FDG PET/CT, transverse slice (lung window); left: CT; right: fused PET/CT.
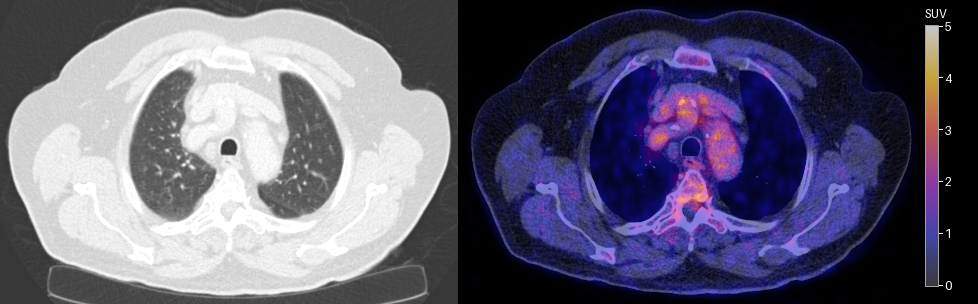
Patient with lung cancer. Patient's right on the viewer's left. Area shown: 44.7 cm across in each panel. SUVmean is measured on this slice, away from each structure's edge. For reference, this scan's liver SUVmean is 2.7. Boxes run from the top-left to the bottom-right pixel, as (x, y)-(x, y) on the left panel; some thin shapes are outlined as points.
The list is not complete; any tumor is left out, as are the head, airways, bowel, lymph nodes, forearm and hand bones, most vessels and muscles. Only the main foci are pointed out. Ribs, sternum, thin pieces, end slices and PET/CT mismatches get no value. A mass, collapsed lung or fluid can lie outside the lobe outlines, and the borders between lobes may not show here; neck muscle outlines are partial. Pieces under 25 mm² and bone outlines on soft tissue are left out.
Thoracic level.
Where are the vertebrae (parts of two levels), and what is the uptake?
At (211, 170)-(245, 201) and outline (217, 202) (225, 229) (218, 224) (213, 224) (198, 234) (194, 234) (193, 230) (196, 225) (202, 219) (213, 214) (214, 205) and (233, 208)-(264, 232) and (226, 221)-(238, 235) and (226, 238)-(230, 249); SUVmean about 2.2.
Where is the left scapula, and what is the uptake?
Outline (370, 184) (383, 184) (386, 188) (383, 192) (374, 194) (363, 215) (335, 238) (336, 246) (344, 251) (333, 254) (317, 247) (359, 216) (365, 208) (366, 190) and (298, 245)-(314, 255); SUVmean about 1.0.
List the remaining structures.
Left lower lobe: (260, 196)-(299, 218)
Right upper lobe: (129, 68)-(215, 220); SUVmean about 0.7, well below the liver
Aorta: (245, 127)-(278, 178); SUVmean about 2.1, below the liver
Left upper lobe: (257, 73)-(342, 215); SUVmean about 0.6, well below the liver
Right ribs: (134, 58)-(181, 117) and (123, 171)-(139, 210) and outline (207, 195) (210, 210) (191, 229) (172, 234) (160, 234) (154, 229) (170, 222) (185, 221) (201, 207)
Right scapula: outline (87, 183) (94, 185) (97, 210) (101, 217) (110, 225) (117, 228) (134, 244) (142, 248) (150, 249) (152, 258) (150, 262) (132, 258) (130, 256) (133, 253) (131, 244) (120, 232) (109, 228) (99, 219) (95, 212) (93, 198) (89, 194) (82, 194) (74, 189) (76, 184); SUVmean about 1.1
Left deep back muscles: (234, 228)-(269, 250); SUVmean about 0.8
Left ribs: outline (283, 59) (287, 59) (291, 64) (301, 65) (322, 91) (326, 101) (323, 100) (315, 87) (296, 70) (277, 69) (283, 63) and outline (347, 153) (349, 153) (349, 173) (347, 174) (346, 186) (338, 201) (331, 207) (342, 177) (343, 162) and outline (248, 198) (253, 209) (272, 218) (297, 224) (313, 223) (292, 232) (268, 229) (245, 207)
Sternum: (208, 45)-(251, 70)
Right deep back muscles: (190, 228)-(222, 257); SUVmean about 1.1